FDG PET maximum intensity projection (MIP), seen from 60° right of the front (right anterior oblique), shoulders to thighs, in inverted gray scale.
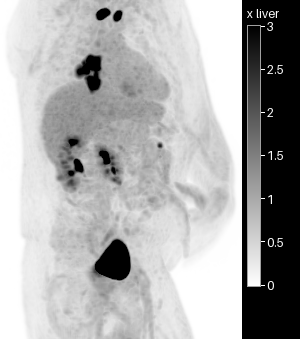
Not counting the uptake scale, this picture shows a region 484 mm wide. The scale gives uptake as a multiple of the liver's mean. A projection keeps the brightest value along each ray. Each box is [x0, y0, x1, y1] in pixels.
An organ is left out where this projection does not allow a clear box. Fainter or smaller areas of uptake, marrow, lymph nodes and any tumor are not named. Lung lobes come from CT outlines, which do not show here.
Visible uptake, head to foot:
- Liver: [40, 76, 167, 176]; projected value about 1.2 x the liver's mean
- Right kidney: [52, 128, 91, 197]; peak over 3 x liver, where the scale ends
- Left kidney: [93, 142, 130, 189]; peak over 3 x liver, where the scale ends
- Urinary bladder: [88, 242, 132, 282]; peak over 3 x liver, where the scale ends
Focal uptake in the lower neck or upper chest, left of the midline, at [95, 7, 111, 20]: peak over 3 x liver, where the scale ends. There is a focus of increased uptake at the level of the lower neck or upper chest, 15 cm left of the midline (peak over 3 x liver, where the scale ends), at [112, 9, 123, 22]. Increased uptake in the chest, near the midline covers [81, 53, 103, 95] (peak over 3 x liver, where the scale ends).
Further areas of uptake project over the abdomen or pelvis at [110, 239, 127, 247]; peak over 3 x liver, where the scale ends.